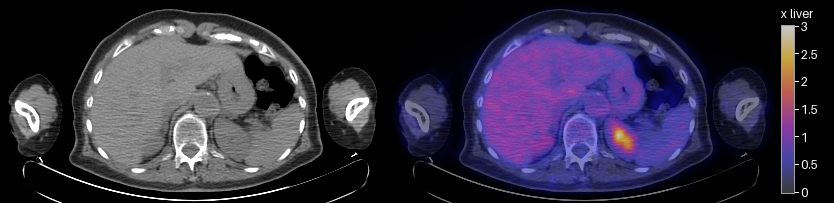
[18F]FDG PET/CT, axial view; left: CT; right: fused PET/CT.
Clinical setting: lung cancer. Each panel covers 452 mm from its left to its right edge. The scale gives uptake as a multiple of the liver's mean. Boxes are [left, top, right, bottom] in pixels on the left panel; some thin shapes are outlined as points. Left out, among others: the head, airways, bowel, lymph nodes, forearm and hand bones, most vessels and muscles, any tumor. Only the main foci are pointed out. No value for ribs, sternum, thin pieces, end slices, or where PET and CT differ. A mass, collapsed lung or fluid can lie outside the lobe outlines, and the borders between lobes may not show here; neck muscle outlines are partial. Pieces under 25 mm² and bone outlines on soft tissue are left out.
Abdomen.
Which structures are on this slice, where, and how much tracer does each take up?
Right adrenal gland at [162, 115, 169, 131]. Left kidney [214, 119, 242, 155]: mean uptake 1.8 times the liver's. Right kidney at [148, 137, 162, 151]. The liver is at [91, 37, 242, 163], mean uptake on this slice 1.0 times the whole liver's mean. The spleen is at [243, 105, 299, 165], mean uptake 0.7 times the liver's. Stomach [218, 69, 254, 114]: mean uptake 0.8 times the liver's. The aorta is at [194, 93, 218, 115], mean uptake 0.8 times the liver's. Inferior vena cava at [163, 100, 180, 114]. Left deep back muscles [196, 159, 241, 181]: mean uptake 0.3 times the liver's. Right deep back muscles [146, 162, 188, 181]: mean uptake 0.4 times the liver's. Left humerus [346, 97, 368, 120]: mean uptake 0.1 times the liver's. Right humerus, [15, 101, 38, 131], mean uptake 0.1 times the liver's. The vertebra is at [173, 114, 208, 169], mean uptake 0.8 times the liver's. The right ribs are at [113, 42, 128, 56] and [94, 71, 101, 83] and [87, 97, 92, 106] and [87, 120, 90, 131] and [98, 148, 106, 157] and [132, 169, 142, 171]. Left ribs at [260, 46, 273, 56] and [290, 70, 297, 83] and [299, 97, 304, 107] and [300, 120, 304, 131] and [280, 149, 289, 159] and [246, 168, 257, 171].
On PET there is increased uptake at [224, 129, 240, 147], in or next to the left kidney (peak uptake 2.9 times the liver's mean).